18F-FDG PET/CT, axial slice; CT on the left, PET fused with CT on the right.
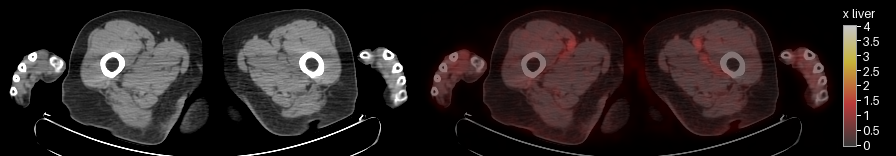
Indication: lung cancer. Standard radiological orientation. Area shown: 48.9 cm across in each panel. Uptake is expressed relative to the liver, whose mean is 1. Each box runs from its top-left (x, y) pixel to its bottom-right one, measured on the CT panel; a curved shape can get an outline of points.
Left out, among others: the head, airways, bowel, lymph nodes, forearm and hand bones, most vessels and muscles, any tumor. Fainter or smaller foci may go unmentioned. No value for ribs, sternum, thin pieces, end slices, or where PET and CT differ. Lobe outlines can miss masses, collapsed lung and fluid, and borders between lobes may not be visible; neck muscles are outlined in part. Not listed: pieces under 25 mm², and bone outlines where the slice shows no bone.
Upper thighs.
[{"structure": "left gluteus maximus", "location": "(287, 88) to (322, 116)", "uptake": "about 0.3 x liver"}, {"structure": "right gluteus maximus", "location": "(109, 90) to (149, 124)", "uptake": "about 0.3 x liver"}, {"structure": "left femur", "location": "(299, 51) to (323, 77)", "uptake": "about 0.2 x liver"}, {"structure": "right femur", "location": "(100, 52) to (124, 78)", "uptake": "about 0.2 x liver"}]